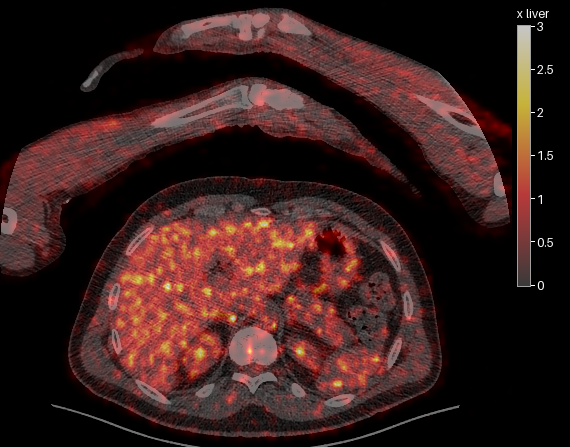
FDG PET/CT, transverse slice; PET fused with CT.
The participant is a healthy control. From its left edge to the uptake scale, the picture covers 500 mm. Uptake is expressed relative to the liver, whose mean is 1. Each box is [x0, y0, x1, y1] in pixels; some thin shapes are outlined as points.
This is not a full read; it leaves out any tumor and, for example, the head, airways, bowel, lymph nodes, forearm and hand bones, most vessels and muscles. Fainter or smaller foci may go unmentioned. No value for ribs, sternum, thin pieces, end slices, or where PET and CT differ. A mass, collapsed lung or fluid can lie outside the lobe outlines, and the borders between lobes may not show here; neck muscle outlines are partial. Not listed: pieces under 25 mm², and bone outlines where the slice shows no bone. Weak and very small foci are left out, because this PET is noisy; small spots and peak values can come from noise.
Abdomen.
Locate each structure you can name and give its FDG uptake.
| Structure | Location | Uptake |
|---|---|---|
| right adrenal | [224, 315, 234, 325] | - |
| left kidney | [287, 338, 318, 368] | about 1.6 x liver |
| right kidney | [184, 334, 220, 373] | - |
| liver | [116, 215, 323, 390] | here 1.0 times the whole liver's mean |
| pancreas | [292, 288, 354, 347] | about 0.7 x liver |
| spleen | [316, 348, 383, 394] | about 0.8 x liver |
| stomach with its contents | [310, 225, 357, 296] | about 0.7 x liver; within 1 cm of its outline or inside it: up to 2.2 x liver |
| aorta | [255, 305, 278, 328] | about 0.7 x liver |
| IVC | [219, 297, 243, 314] | about 0.6 x liver |
| portal or splenic vein | [206, 272, 226, 284] and [295, 314, 307, 325] and [221, 258, 229, 264] | - |
| left paraspinal muscles | [257, 384, 317, 417] | about 0.1 x liver |
| right paraspinal muscles | [192, 384, 248, 414] | about 0.3 x liver |
| left humerus | [494, 174, 504, 196] | - |
| right humerus | [0, 207, 17, 234] | about 0.2 x liver |
| sternum | [254, 208, 268, 214] | - |
| vertebra | [229, 329, 276, 365] and [234, 373, 276, 392] | about 0.4 x liver |
| right ribs | [126, 227, 153, 254] and [109, 284, 119, 308] and [112, 329, 120, 352] and [137, 380, 168, 403] and [195, 384, 214, 396] | - |
| left ribs | [381, 241, 399, 269] and [403, 292, 413, 317] and [388, 338, 400, 366] and [292, 383, 303, 395] and [326, 395, 353, 406] | - |
On PET there is increased uptake at [297, 348, 302, 354], in or next to the left kidney (peak above the display maximum of 3 x liver). On PET there is increased uptake at [197, 349, 202, 357], in or next to the right kidney (up to 2.7 x liver).